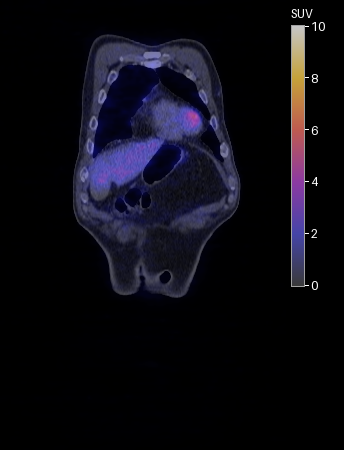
18F-FDG PET/CT, coronal view; fused image.
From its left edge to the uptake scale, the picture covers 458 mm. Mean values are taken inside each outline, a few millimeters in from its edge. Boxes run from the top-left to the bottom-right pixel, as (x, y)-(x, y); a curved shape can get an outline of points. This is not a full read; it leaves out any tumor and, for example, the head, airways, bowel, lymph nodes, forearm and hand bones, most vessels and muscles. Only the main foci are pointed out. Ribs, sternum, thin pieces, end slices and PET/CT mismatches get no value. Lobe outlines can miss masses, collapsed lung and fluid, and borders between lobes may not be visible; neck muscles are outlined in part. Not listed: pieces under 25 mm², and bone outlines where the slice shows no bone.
The plane lies in the front part of the trunk.
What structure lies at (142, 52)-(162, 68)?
Sternum.
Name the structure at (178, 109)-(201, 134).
Myocardium, peak SUV 4.7 in this picture.
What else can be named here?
Stomach: (141, 144)-(182, 185); SUVmean 0.6, well below the liver
Right ribs: (108, 71)-(116, 81) and (98, 90)-(105, 104) and (90, 116)-(97, 128) and (86, 139)-(93, 153) and (80, 167)-(87, 179)
Left upper lobe: outline (157, 69) (167, 69) (190, 81) (195, 86) (196, 95) (208, 112) (208, 119) (202, 111) (188, 100) (171, 91) (159, 78) and (201, 127)-(220, 158); SUVmean 0.3, well below the liver
Left ventricle: (188, 120)-(195, 128)
Right ventricle: (152, 99)-(182, 140); SUVmean 1.1, below the liver
Right middle lobe: (94, 94)-(144, 155); SUVmean 0.5, well below the liver
Liver: (90, 141)-(162, 200); SUVmean 2.1
Left ribs: (187, 69)-(194, 80) and (199, 90)-(206, 104) and (210, 116)-(215, 128) and (220, 144)-(226, 156)
Right upper lobe: (104, 67)-(157, 104); SUVmean 0.5, well below the liver